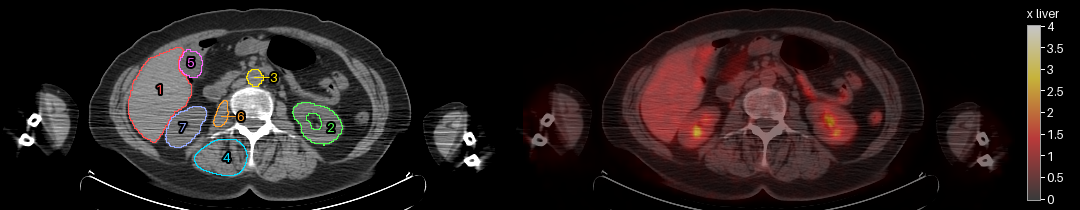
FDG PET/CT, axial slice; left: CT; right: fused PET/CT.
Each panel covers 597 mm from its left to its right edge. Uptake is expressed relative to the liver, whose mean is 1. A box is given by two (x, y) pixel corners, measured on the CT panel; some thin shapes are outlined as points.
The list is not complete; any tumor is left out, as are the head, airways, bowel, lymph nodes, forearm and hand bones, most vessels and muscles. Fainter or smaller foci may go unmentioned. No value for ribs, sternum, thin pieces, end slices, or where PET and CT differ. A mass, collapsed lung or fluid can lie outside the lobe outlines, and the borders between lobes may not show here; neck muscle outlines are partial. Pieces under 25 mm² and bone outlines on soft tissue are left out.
The slice passes through the abdomen.
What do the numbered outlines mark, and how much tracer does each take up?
1: liver, mean uptake on this slice 1.0 times the whole liver's mean
2: left kidney, mean uptake 1.0 times the liver's
3: aorta, mean uptake 0.6 times the liver's
4: right deep back muscles, mean uptake 0.4 times the liver's
5: gallbladder, mean uptake 1.0 times the liver's
6: right psoas, mean uptake 0.3 times the liver's
7: right kidney, mean uptake 1.3 times the liver's
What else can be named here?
Inferior vena cava: (233, 79)-(245, 87)
Left deep back muscles: (257, 138)-(312, 180); mean uptake 0.3 times the liver's
Left psoas: (275, 102)-(290, 126)
Vertebra: outline (247, 88) (269, 94) (272, 102) (269, 121) (281, 131) (270, 130) (261, 135) (253, 144) (251, 161) (250, 140) (237, 129) (232, 133) (224, 132) (237, 124) (255, 133) (265, 124) (264, 119) (240, 118) (232, 111) (233, 95); mean uptake 0.5 times the liver's
On PET there is increased uptake at (313, 116)-(320, 125), in or next to the left kidney (peak uptake 2.5 times the liver's mean). On PET there is increased uptake at (180, 126)-(187, 136), in or next to the right kidney (peak uptake 2.7 times the liver's mean).